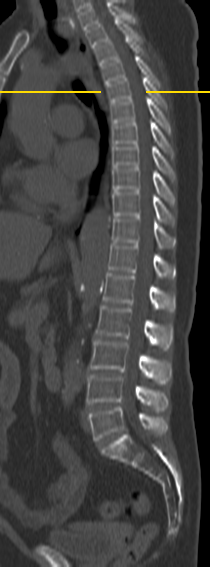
The yellow line on this side view shows where the following axial slice lies.
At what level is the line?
Level: T5.
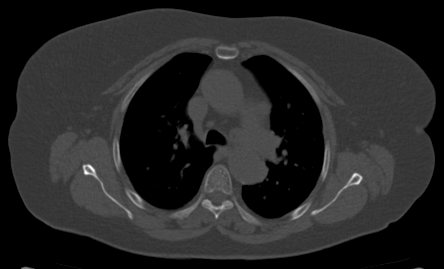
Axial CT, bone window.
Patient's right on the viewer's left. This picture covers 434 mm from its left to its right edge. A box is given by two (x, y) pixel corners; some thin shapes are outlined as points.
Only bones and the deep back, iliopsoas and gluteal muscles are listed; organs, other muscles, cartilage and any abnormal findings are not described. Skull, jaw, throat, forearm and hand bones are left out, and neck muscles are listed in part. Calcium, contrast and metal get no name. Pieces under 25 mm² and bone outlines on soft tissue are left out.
On this slice:
T5 vertebra: (205, 166)-(231, 194) and (202, 201)-(233, 217)
Left 3rd rib: (288, 67)-(319, 105)
Left 4th rib: (320, 144)-(328, 181)
Left 5th rib: (289, 203)-(310, 220)
Left 6th rib: (234, 199)-(258, 223)
Right 3rd rib: (122, 76)-(147, 111)
Right 4th rib: (114, 139)-(119, 172)
Right 5th rib: (126, 189)-(144, 209)
Right 6th rib: (173, 194)-(202, 217)
Sternum: (215, 46)-(238, 59)
Left scapula: outline (355, 172) (362, 177) (358, 184) (348, 186) (324, 209) (314, 214) (311, 213) (313, 210) (327, 204)
Right scapula: outline (84, 164) (90, 164) (94, 168) (105, 190) (129, 210) (131, 217) (105, 194) (100, 183) (93, 176) (86, 175) (83, 172) (82, 167)
Left deep back muscles: (222, 210)-(250, 232)
Right deep back muscles: (185, 209)-(211, 226)